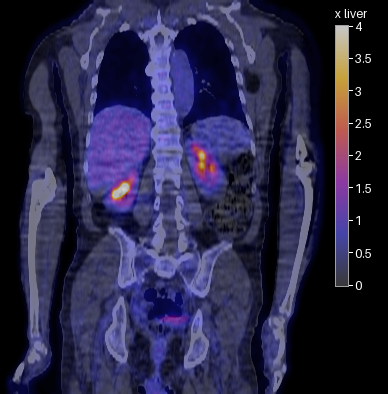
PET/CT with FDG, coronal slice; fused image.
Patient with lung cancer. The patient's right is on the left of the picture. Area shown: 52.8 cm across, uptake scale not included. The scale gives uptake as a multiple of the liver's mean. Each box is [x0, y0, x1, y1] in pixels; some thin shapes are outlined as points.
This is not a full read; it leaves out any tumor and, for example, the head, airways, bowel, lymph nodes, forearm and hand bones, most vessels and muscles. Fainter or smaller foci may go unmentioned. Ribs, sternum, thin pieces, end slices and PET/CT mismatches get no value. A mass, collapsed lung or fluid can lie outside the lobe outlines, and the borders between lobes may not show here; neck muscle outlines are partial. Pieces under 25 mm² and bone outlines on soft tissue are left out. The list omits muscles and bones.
The plane lies in the back part of the trunk.
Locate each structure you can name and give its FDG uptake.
| Structure | Location | Uptake |
|---|---|---|
| left kidney | [188, 147, 226, 199] | about 1.2 x liver |
| right kidney | [105, 178, 138, 212] | about 2.5 x liver |
| liver | [89, 106, 150, 196] | here 1.0 times the whole liver's mean |
| lower lobe of the left lung | [175, 22, 245, 124] | about 0.4 x liver |
| lower lobe of the right lung | [95, 47, 151, 115] | about 0.3 x liver |
| upper lobe of the left lung | [206, 25, 237, 90] | about 0.2 x liver |
| upper lobe of the right lung | [102, 31, 143, 62] | about 0.2 x liver |
| spleen | [191, 116, 248, 158] | about 0.7 x liver |
| aorta | [171, 50, 193, 115] | about 0.8 x liver |
On PET there is increased uptake at [194, 147, 214, 174], in or next to the left kidney (peak above the display maximum of 4 x liver). Increased uptake in or close to the right kidney lies at [111, 178, 131, 199]; peak above the display maximum of 4 x liver.